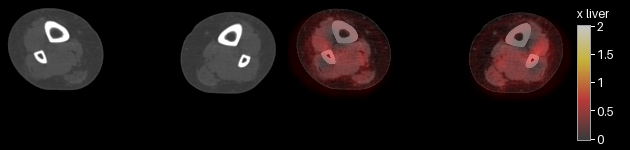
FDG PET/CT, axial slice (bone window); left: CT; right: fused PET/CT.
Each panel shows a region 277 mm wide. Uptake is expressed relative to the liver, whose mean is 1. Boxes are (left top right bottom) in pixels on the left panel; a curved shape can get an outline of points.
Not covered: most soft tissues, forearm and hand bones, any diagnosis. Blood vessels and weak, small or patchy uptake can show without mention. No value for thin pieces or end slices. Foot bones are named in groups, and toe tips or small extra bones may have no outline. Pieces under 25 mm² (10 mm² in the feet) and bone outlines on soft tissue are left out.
The slice passes through the lower legs.
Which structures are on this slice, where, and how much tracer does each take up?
Anatomy and uptake:
- Left fibula: (238 54 250 67)
- Right fibula: (33 49 47 63)
- Left tibia: (217 23 242 46); about 0.2 x liver
- Right tibia: (44 20 69 43); about 0.2 x liver